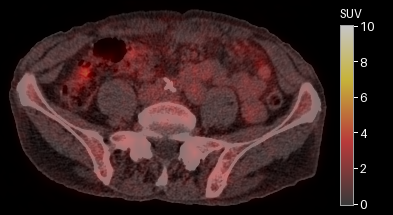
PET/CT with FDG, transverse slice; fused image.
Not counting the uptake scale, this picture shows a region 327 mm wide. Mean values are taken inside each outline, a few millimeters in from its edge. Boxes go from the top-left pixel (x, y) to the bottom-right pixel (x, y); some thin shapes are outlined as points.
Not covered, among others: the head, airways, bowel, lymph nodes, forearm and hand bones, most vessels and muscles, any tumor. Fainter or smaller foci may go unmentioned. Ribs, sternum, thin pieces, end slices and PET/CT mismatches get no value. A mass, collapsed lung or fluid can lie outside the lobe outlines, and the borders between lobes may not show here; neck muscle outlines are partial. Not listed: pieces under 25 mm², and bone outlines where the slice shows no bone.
Pelvis.
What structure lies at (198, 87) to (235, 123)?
Left psoas, SUVmean about 0.7.
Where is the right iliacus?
Outline (55, 106) (63, 107) (73, 114) (88, 120) (95, 126) (89, 128) (88, 126) (78, 125) (58, 113).
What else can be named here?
Left ilium: outline (304, 81) (310, 82) (320, 101) (314, 118) (274, 134) (243, 152) (231, 167) (221, 191) (214, 197) (207, 197) (207, 181) (226, 144) (253, 140) (279, 125) (293, 109); SUVmean about 1.5
Right gluteus medius: outline (29, 109) (71, 135) (88, 154) (89, 165) (62, 153) (45, 139) (30, 119); SUVmean about 0.7
Left deep back muscles: (169, 172) to (201, 199); SUVmean about 0.7
Left common iliac vein: (156, 92) to (178, 100)
Vertebra: (139, 103) to (195, 136) and (158, 170) to (166, 183); SUVmean about 1.5
Left gluteus medius: outline (303, 123) (308, 123) (311, 131) (295, 150) (249, 176) (233, 177) (239, 161) (256, 147); SUVmean about 0.6
Right gluteus maximus: (75, 169) to (91, 179)
Right common iliac artery: (155, 78) to (171, 91)
Sacrum: (110, 128) to (225, 165); SUVmean about 1.5
Right deep back muscles: (116, 161) to (155, 196); SUVmean about 0.7
Right psoas: (98, 80) to (134, 119); SUVmean about 0.7
Left iliacus: outline (281, 115) (285, 117) (277, 125) (258, 136) (240, 140) (229, 137) (229, 134) (242, 127) (268, 124); SUVmean about 0.9
Right common iliac vein: (138, 86) to (155, 103); SUVmean about 1.5
Left common iliac artery: (170, 80) to (183, 91)
Right ilium: outline (26, 72) (33, 73) (43, 99) (59, 115) (82, 129) (96, 131) (103, 138) (112, 167) (107, 185) (95, 173) (95, 165) (86, 148) (69, 130) (39, 109) (21, 103) (18, 83); SUVmean about 1.5
Left gluteus maximus: (230, 177) to (260, 193)